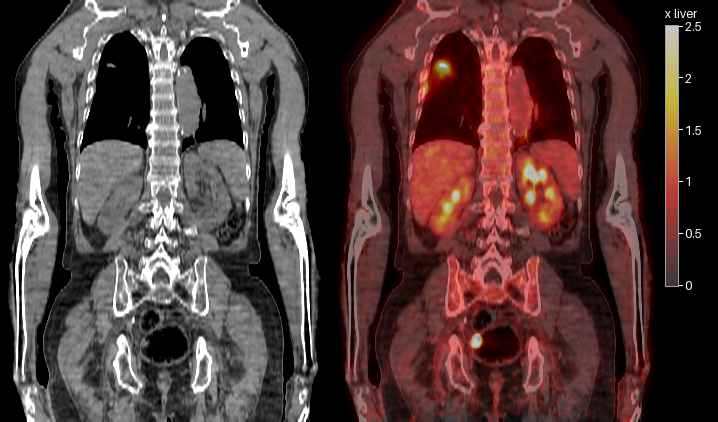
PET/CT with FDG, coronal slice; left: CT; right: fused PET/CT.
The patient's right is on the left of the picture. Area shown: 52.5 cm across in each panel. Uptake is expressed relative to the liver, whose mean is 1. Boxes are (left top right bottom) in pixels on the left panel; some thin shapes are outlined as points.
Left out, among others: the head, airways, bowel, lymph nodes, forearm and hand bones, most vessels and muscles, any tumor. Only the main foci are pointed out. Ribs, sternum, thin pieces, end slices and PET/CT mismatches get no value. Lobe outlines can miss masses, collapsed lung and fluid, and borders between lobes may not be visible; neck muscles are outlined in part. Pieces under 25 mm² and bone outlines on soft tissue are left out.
The plane lies in the back part of the trunk.
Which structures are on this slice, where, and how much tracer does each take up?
Anatomy and uptake:
- Left kidney: (184 153 230 227); mean uptake 1.4 times the liver's
- Right kidney: (97 181 138 233); mean uptake 1.4 times the liver's
- Liver: (79 141 142 224); mean uptake on this slice 1.0 times the whole liver's mean
- Left lower lobe: (181 53 242 149); mean uptake 0.4 times the liver's
- Right lower lobe: (82 56 149 149); mean uptake 0.4 times the liver's
- Left upper lobe: (184 38 229 74); mean uptake 0.3 times the liver's
- Right upper lobe: (96 31 145 83); mean uptake 0.3 times the liver's
- Spleen: (198 141 245 199); mean uptake 0.8 times the liver's
- Aorta: (176 66 198 137); mean uptake 0.8 times the liver's
- Left deep back muscles: (167 9 186 40) and (174 244 197 258) and (174 234 182 240); mean uptake 0.4 times the liver's
- Right deep back muscles: (124 231 150 258) and (141 9 160 33); mean uptake 0.4 times the liver's
- Left gluteus maximus: (227 297 265 421); mean uptake 0.2 times the liver's
- Right gluteus maximus: (61 300 100 421); mean uptake 0.3 times the liver's
- Left gluteus medius: (206 263 229 324); mean uptake 0.3 times the liver's
- Right gluteus medius: (92 263 115 321); mean uptake 0.4 times the liver's
- Left ilium: (192 256 208 315); mean uptake 0.8 times the liver's
- Left hip bone: (191 338 211 393); mean uptake 0.5 times the liver's
- Right hip bone: (113 334 141 393); mean uptake 0.6 times the liver's
- Right ilium: (113 259 129 315); mean uptake 0.8 times the liver's
- Sacrum: (128 269 193 308); mean uptake 0.7 times the liver's
- Left humerus: (274 147 296 221); mean uptake 0.1 times the liver's
- Right humerus: (26 166 48 230); mean uptake 0.1 times the liver's
- Left scapula: outline 228,0 238,0 238,2 228,9 223,18 227,25 234,25 235,28 238,28 238,40 246,41 248,44 246,55 242,55 235,37 236,31 232,30 231,27 225,27 224,24 220,24 219,15 210,15 209,18 203,18 201,12 195,12 195,9 205,9 206,13 219,13 220,9 225,8
- Right scapula: outline 87,0 93,0 102,13 112,13 113,9 126,9 126,12 118,12 117,15 104,15 103,18 88,27 85,31 85,46 82,50 81,58 75,58 73,50 83,46 83,34 86,25 89,25 90,22 97,18 93,9 88,8 86,5
- Vertebrae (parts of 16 levels): (162 13 164 21) and (160 25 165 37) and (143 31 174 46) and (180 31 183 37) and (152 47 175 65) and (152 66 172 80) and (152 81 173 96) and (152 97 174 108) and (152 116 175 127) and (152 128 178 143) and (150 147 178 158) and (149 163 179 180) and (151 181 176 196) and (140 200 182 227) and (146 219 152 227) and (173 219 180 230) and (154 228 170 243) and (184 228 196 233) and (145 238 149 246) and (174 241 176 246) and outline 160,244 162,244 162,249 167,253 169,258 175,259 172,268 170,268 167,259 163,258 162,255 156,255 155,258 152,258 151,262 146,265 146,259 156,252 and (139 256 145 265) and outline 177,256 179,262 172,274 165,271 162,265 159,265 155,271 151,272 151,274 146,271 146,266 150,269 151,266 155,265 155,263 164,263 164,265 169,266 170,269 174,269; mean uptake 1.0 times the liver's
- Right ribs: (131 28 142 40) and (98 34 110 46) and (145 44 151 55) and (92 53 99 65) and (149 63 151 68) and (88 69 94 83) and (86 88 92 102) and (83 106 88 121) and (77 131 82 146) and (76 163 79 180) and (75 200 77 208)
- Left ribs: (191 28 224 43) and (177 47 183 55) and (224 53 233 62) and (174 66 176 71) and (231 72 238 83) and (235 91 241 102) and (239 109 244 121) and (243 131 246 146) and (247 166 249 177) and (246 197 249 208)
On PET there is increased uptake at (193 166 213 183), (195 191 201 202) and (215 191 219 196), in or next to the left kidney (highest among them: peak over 2.5 x liver, where the scale ends). On PET there is increased uptake at (113 203 118 212) and (120 191 126 202), in or next to the right kidney (brightest of these: peak over 2.5 x liver, where the scale ends).
A focus of increased uptake lies in the right lung field, in or next to the right upper lobe, at (102 59 118 77); peak over 2.5 x liver, where the scale ends. Focal uptake in the chest, right of the midline, next to a right rib and the right lower lobe, at (93 84 94 90): peak uptake 1.4 times the liver's mean.
There is also increased uptake at (139 334 148 346) (peak over 2.5 x liver, where the scale ends), outside the named organs.